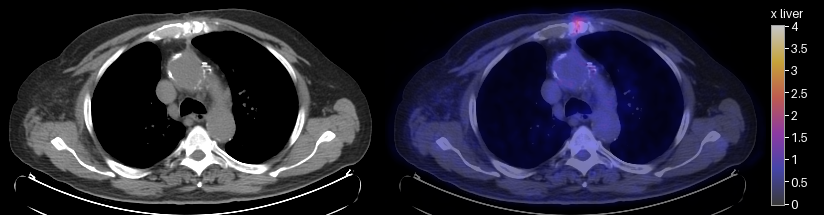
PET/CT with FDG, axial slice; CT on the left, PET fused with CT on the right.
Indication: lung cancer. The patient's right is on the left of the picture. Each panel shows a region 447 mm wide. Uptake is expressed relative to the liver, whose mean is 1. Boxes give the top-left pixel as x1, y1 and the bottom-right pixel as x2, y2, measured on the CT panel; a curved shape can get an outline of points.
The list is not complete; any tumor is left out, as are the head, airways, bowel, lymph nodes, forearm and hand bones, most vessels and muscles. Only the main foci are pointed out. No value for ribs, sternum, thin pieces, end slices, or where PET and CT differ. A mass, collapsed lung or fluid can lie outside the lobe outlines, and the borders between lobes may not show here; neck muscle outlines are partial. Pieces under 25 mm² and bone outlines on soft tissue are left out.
Thoracic level.
Lower lobe of the left lung x1=226 y1=128 x2=289 y2=163: about 0.3 x liver. Lower lobe of the right lung x1=114 y1=132 x2=181 y2=167: about 0.3 x liver. The upper lobe of the left lung is at x1=193 y1=32 x2=296 y2=132, about 0.2 x liver. Upper lobe of the right lung x1=91 y1=42 x2=184 y2=155: about 0.2 x liver. Aorta x1=169 y1=54 x2=203 y2=89 and x1=206 y1=108 x2=235 y2=143: about 0.7 x liver. The left paraspinal muscles are at x1=204 y1=166 x2=231 y2=184, about 0.5 x liver. The right paraspinal muscles are at x1=163 y1=168 x2=194 y2=185, about 0.5 x liver. Left scapula: outline 327,131 333,133 334,136 330,140 321,141 311,156 296,165 282,169 274,176 271,174 280,168 297,164 308,157 314,150 319,138. Right scapula at outline 57,137 83,163 95,169 111,172 114,176 90,170 81,164 69,150 58,149 52,143 52,140. Sternum at x1=177 y1=21 x2=205 y2=36. The vertebra is at x1=181 y1=128 x2=226 y2=174, about 0.7 x liver. Right ribs: x1=139 y1=33 x2=154 y2=42 and x1=98 y1=50 x2=121 y2=77 and x1=85 y1=97 x2=91 y2=132 and outline 182,140 185,149 172,158 168,165 140,177 124,176 107,161 130,169 144,169 173,153. Left ribs: x1=268 y1=47 x2=295 y2=79 and x1=290 y1=111 x2=303 y2=144 and outline 214,141 223,152 236,161 249,165 265,165 266,169 254,173 230,166 213,150.
Focal uptake in the chest, near the midline, next to the sternum, at x1=189 y1=17 x2=197 y2=21: up to 1.8 x liver.